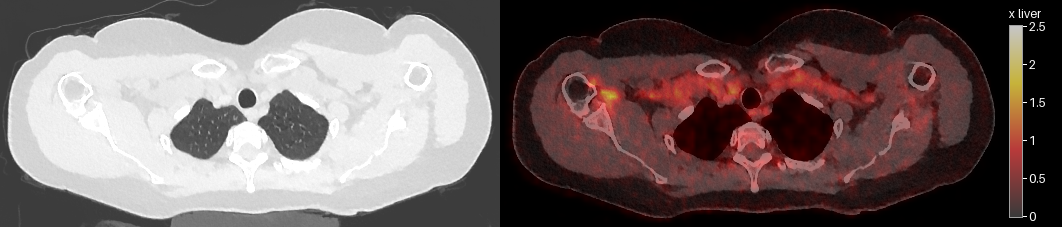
18F-FDG PET/CT, transverse slice (lung window); CT on the left, PET fused with CT on the right.
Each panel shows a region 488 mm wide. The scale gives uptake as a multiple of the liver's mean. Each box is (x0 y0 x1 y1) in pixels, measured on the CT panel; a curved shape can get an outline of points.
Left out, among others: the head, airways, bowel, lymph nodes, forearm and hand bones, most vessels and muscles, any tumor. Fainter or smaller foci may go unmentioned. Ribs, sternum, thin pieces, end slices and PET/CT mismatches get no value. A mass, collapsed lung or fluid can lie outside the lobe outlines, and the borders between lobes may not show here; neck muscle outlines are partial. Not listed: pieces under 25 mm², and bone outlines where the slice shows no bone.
Lower neck and top of the chest.
The left upper lobe is at (257 88 330 161), mean uptake 0.2 times the liver's. The right upper lobe is at (167 97 246 159), mean uptake 0.2 times the liver's. Left deep back muscles (255 165 283 185): mean uptake 0.3 times the liver's. The right deep back muscles are at (212 163 245 187), mean uptake 0.3 times the liver's. Left clavicle, (262 53 296 73), mean uptake 0.4 times the liver's. The right clavicle is at (193 59 232 76), mean uptake 0.4 times the liver's. Left humerus, (406 61 432 89), mean uptake 0.3 times the liver's. The right humerus is at (58 73 91 113), mean uptake 0.2 times the liver's. Left scapula: outline 393,117 404,120 405,129 396,130 390,136 387,149 381,156 374,158 369,166 354,170 346,181 342,181 343,174 362,167 374,154 383,149 388,124. Right scapula, outline 95,104 100,105 115,147 138,160 160,182 155,184 137,162 118,155 101,133 82,126 79,117 85,108, mean uptake 0.5 times the liver's. The vertebrae (parts of two levels) are at (233 125 260 149) and (257 154 266 158) and outline 231,156 248,165 252,165 257,159 267,157 266,161 262,162 253,173 253,192 248,192 247,177 240,167 230,161 and (271 162 283 172), mean uptake 0.7 times the liver's. Right ribs: (175 106 189 119) and (226 132 232 145) and (161 135 171 153). Left ribs at (296 94 319 108) and (329 118 337 137) and (262 132 266 141) and (281 159 319 170).
There is a focus of increased uptake at the level of the lower neck or upper chest, 14 cm right of the midline (peak uptake 1.9 times the liver's mean), at (97 91 112 99).